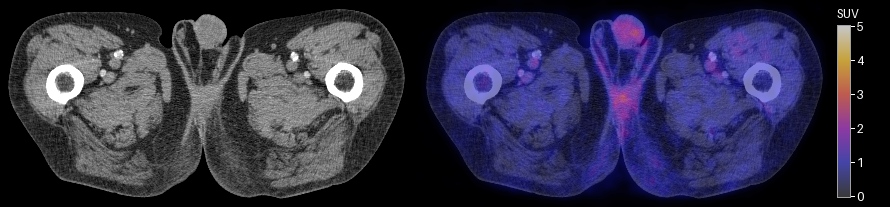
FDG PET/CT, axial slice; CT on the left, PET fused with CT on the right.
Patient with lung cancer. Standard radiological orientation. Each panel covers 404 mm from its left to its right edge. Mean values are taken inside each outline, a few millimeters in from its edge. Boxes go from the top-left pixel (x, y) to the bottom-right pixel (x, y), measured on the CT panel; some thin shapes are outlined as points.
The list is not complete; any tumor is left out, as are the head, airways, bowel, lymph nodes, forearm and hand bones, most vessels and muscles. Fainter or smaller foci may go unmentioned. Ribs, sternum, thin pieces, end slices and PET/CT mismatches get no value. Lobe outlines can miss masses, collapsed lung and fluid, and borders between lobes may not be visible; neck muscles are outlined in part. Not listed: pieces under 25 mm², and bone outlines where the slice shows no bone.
Level of the upper thighs, below the pelvic bones.
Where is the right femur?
At (46, 64) to (83, 104).
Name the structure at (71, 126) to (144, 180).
Right gluteus maximus.
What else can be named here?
Left femur: (325, 62) to (362, 102)
Left gluteus maximus: (272, 117) to (347, 179)